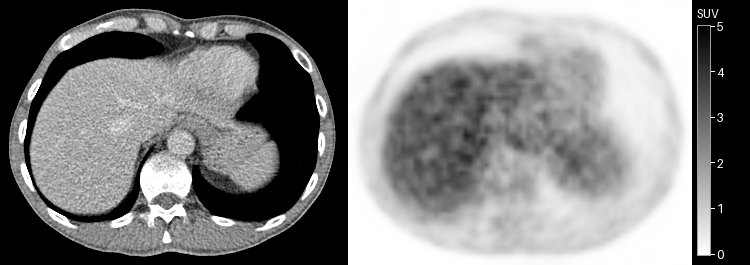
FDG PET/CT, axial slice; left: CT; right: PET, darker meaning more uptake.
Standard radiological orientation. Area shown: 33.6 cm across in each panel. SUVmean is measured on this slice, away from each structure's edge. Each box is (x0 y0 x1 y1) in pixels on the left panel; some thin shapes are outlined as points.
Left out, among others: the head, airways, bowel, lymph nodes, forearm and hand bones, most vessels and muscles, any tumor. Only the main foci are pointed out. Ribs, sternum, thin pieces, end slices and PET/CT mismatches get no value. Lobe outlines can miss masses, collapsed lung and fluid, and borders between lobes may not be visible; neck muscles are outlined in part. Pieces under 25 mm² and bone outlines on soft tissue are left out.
Lower chest and upper abdomen.
On this slice:
Liver: (29 57 231 213); SUVmean 3.0
Left lower lobe: (192 83 317 221); SUVmean 0.5
Right lower lobe: outline 58,69 63,69 62,73 43,95 34,114 26,143 27,167 24,138 32,101 47,72 and outline 137,180 137,194 127,213 113,219 97,221 80,221 71,217 71,215 94,217 114,211 129,199
Right middle lobe: (47 32 160 71); SUVmean 0.3
Left upper lobe: (248 34 310 90); SUVmean 0.3
Spleen: (231 141 277 188); SUVmean 2.3
Stomach: (203 125 267 173); SUVmean 2.7
Myocardium: (217 51 259 99)
Left ventricle: (231 58 248 79)
Right ventricle: (180 46 234 82); SUVmean 1.6
Aorta: (168 129 194 154); SUVmean 2.6
Inferior vena cava: (132 114 157 140); SUVmean 2.6
Left deep back muscles: (174 217 242 245); SUVmean 0.9
Right deep back muscles: (101 222 162 245); SUVmean 0.9
Vertebrae (parts of two levels): (140 168 190 199) and (149 205 183 224) and (163 232 170 242); SUVmean 1.8
Right ribs: (61 35 70 48) and (29 78 40 99) and (20 120 26 140) and (21 163 33 190) and (47 208 71 225) and (111 214 130 227)
Left ribs: (292 49 310 71) and (315 95 325 114) and (318 132 324 153) and (303 174 316 197) and (258 215 284 230) and (212 217 234 225)